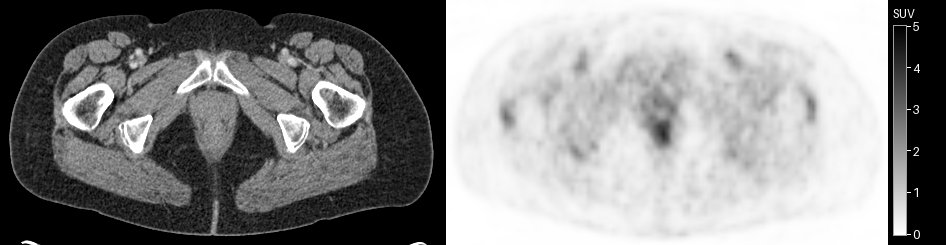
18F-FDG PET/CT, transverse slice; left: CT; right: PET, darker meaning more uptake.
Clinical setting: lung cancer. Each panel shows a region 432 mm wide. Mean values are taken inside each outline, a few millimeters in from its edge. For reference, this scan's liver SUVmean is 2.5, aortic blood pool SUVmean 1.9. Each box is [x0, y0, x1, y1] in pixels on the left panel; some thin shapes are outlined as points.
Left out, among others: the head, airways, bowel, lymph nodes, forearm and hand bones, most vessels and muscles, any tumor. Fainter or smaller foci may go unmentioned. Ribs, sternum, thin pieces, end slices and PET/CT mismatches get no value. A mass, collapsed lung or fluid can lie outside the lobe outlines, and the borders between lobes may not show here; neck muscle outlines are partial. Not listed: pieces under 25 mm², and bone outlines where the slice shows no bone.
Pelvic level.
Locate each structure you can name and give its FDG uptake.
| Structure | Location | Uptake |
|---|---|---|
| left gluteus maximus | [241, 128, 374, 211] | SUVmean about 0.7 |
| right gluteus maximus | [56, 134, 187, 202] | SUVmean about 0.6 |
| left iliopsoas | [301, 69, 318, 85] | SUVmean about 1.1 |
| right iliopsoas | [105, 68, 123, 85] | SUVmean about 1.0 |
| left ischium | [278, 114, 309, 151] | SUVmean about 1.2 |
| left pubic bone | [214, 60, 249, 96] | SUVmean about 1.6 |
| right ischium | [119, 114, 152, 153] | SUVmean about 1.1 |
| right pubic bone | [176, 60, 210, 94] | SUVmean about 1.4 |
| left femur | [312, 81, 364, 127] | SUVmean about 0.9 |
| right femur | [63, 83, 113, 130] | SUVmean about 0.8 |